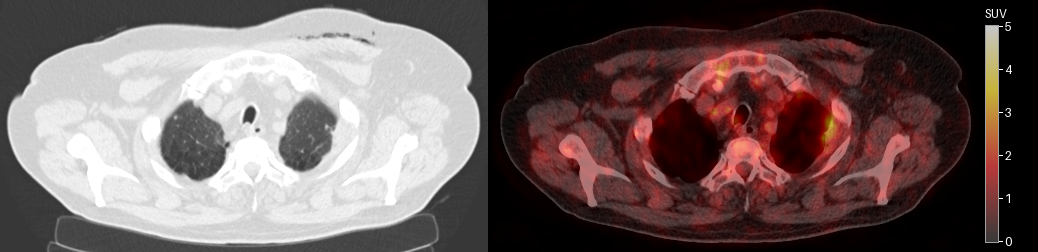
FDG PET/CT, transverse slice (lung window); CT on the left, PET fused with CT on the right.
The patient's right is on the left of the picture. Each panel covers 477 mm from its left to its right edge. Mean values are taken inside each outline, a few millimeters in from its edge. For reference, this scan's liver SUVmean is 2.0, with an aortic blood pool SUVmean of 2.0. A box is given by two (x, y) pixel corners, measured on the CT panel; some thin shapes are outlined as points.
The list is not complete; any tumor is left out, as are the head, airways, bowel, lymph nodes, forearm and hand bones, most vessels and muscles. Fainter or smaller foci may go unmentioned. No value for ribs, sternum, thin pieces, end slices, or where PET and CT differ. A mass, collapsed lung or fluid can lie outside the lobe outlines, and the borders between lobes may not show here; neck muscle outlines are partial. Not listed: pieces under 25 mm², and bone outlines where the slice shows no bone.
The slice passes through the thoracic inlet.
| Structure | Location | Uptake |
|---|---|---|
| left upper lobe | (279, 97)-(336, 170) | SUVmean 0.7, well below the liver |
| right upper lobe | (160, 101)-(228, 180) | SUVmean 0.5, well below the liver |
| left deep back muscles | (259, 182)-(293, 210) | SUVmean 0.8 |
| right deep back muscles | (211, 184)-(247, 212) | SUVmean 0.8 |
| left clavicle | (269, 73)-(274, 80) | - |
| right clavicle | (220, 78)-(231, 90) | - |
| left scapula | outline (404, 134) (415, 136) (417, 146) (401, 159) (394, 189) (395, 200) (390, 204) (386, 202) (388, 185) (383, 177) (354, 177) (354, 173) (381, 167) (390, 157) (398, 138) | SUVmean 1.1 |
| right scapula | outline (78, 134) (89, 138) (107, 164) (130, 176) (107, 174) (103, 177) (100, 184) (102, 205) (96, 203) (89, 184) (87, 163) (68, 151) (68, 142) | SUVmean 1.1 |
| sternum | (218, 50)-(277, 76) | - |
| vertebrae (parts of two levels) | (234, 137)-(270, 158) and (257, 157)-(287, 186) and outline (239, 159) (245, 159) (242, 170) (250, 181) (239, 180) (229, 184) (225, 189) (217, 189) (226, 174) (236, 169) and (252, 198)-(256, 209) | SUVmean 1.3 |
| right ribs | (180, 67)-(205, 100) and (143, 119)-(159, 141) and (209, 155)-(233, 186) and (152, 162)-(182, 187) | - |
| left ribs | outline (288, 57) (315, 76) (316, 84) (313, 88) (320, 94) (319, 97) (313, 95) (310, 89) (300, 90) (294, 86) (292, 79) (296, 78) (299, 70) and (340, 101)-(358, 126) and (317, 137)-(356, 178) and (270, 155)-(298, 181) | - |
A focus of increased uptake lies in the chest, left of the midline, next to the left upper lobe, at (330, 117)-(342, 140); peak SUV 3.5 in this picture.